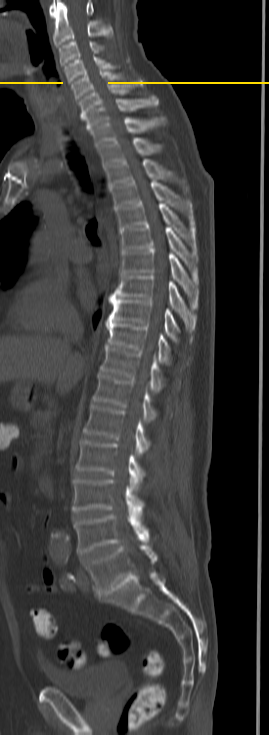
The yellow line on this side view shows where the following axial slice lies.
The line runs through the body of C5.
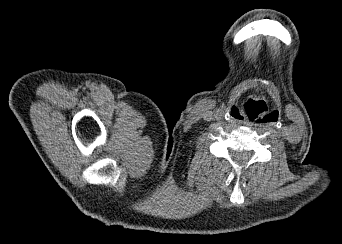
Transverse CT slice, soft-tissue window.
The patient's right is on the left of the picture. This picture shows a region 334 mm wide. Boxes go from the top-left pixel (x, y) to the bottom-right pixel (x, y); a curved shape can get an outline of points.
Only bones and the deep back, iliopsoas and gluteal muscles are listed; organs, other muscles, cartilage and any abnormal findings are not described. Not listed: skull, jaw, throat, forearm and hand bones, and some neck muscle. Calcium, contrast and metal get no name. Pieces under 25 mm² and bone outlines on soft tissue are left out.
C5: (210, 129) to (271, 165) and (226, 174) to (232, 183). Part of C6 at (230, 183) to (243, 202) and (212, 144) to (220, 148) and (230, 160) to (238, 167). Right humerus: (72, 108) to (105, 155). Right scapula: (84, 158) to (117, 183). Left paraspinal muscles (part): (247, 171) to (269, 194). Right paraspinal muscles (part) at (199, 171) to (223, 193).